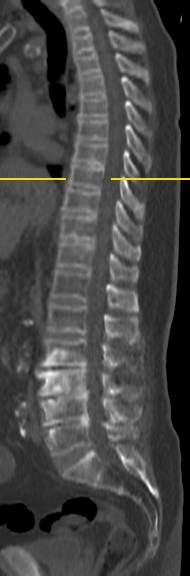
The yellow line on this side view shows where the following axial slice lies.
The line runs through the body of T8.
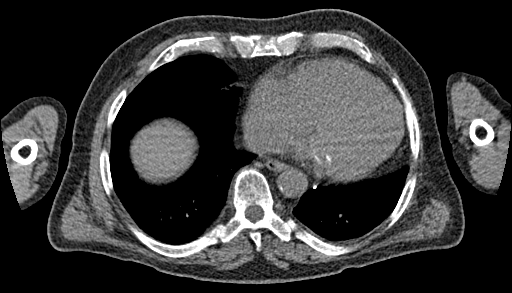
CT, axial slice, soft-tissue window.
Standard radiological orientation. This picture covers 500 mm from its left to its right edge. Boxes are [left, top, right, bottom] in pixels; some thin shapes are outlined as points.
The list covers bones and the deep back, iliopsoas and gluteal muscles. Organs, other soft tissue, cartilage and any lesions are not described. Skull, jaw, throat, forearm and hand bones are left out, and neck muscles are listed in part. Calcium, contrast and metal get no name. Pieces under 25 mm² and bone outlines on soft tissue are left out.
Structures:
Part of T7: [251, 231, 259, 244]
T8: [221, 170, 290, 241]
Left rib 5: [357, 41, 373, 61]
Left rib 6: [406, 104, 417, 158]
Left rib 7: outline 409,181 414,181 414,183 407,204 399,217 386,229 391,223 391,214
Left rib 8: outline 289,219 296,225 297,231 305,231 324,244 347,250 326,253 315,249 298,238 296,230 291,231 286,223
Right rib 5: [149, 43, 179, 70]
Right rib 6: [107, 91, 125, 124]
Right rib 7: [101, 153, 113, 195]
Right rib 8: outline 220,224 223,226 214,243 180,257 152,249 135,233 137,231 158,244 179,247 203,238
Sternum: [247, 38, 284, 56]
Left humerus: [469, 119, 493, 145]
Right humerus: [11, 139, 37, 164]
Left paraspinal muscles: [261, 233, 308, 261]
Right paraspinal muscles: [209, 234, 250, 261]